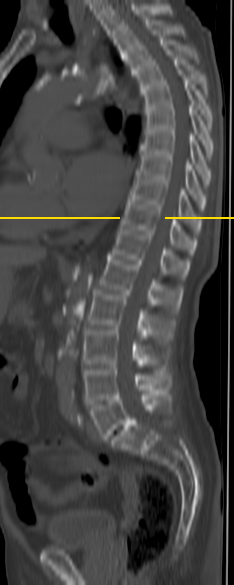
Sagittal CT along the spine; the yellow line, broken over the vertebra, marks the level of the next picture.
The line crosses the T11 vertebral body.
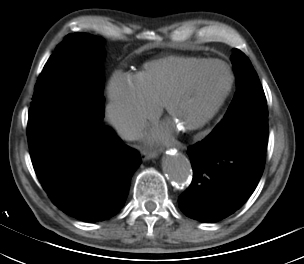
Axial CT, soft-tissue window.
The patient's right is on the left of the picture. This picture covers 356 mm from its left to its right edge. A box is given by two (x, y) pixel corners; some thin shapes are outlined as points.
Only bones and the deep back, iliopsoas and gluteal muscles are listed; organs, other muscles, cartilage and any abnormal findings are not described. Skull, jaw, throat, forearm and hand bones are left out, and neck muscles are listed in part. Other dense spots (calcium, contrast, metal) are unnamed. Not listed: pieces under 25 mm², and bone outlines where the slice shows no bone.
Part of T10 at (144, 217)-(157, 234). T11 vertebra at (127, 169)-(167, 223). Left 6th rib: (239, 44)-(246, 52). Left 7th rib: (263, 81)-(271, 106). Left 8th rib: (268, 133)-(273, 159). The left 9th rib is at (237, 181)-(263, 217). Left 10th rib: (198, 224)-(216, 229). Left 11th rib at (167, 200)-(177, 216). Right 7th rib: (37, 54)-(48, 73). The right 8th rib is at (22, 108)-(27, 127). Right 9th rib at (25, 154)-(40, 187). Right 10th rib: (75, 223)-(99, 229). Right 11th rib: (121, 200)-(133, 216). Left deep back muscles at (155, 222)-(200, 240). Right deep back muscles: (104, 221)-(145, 238).